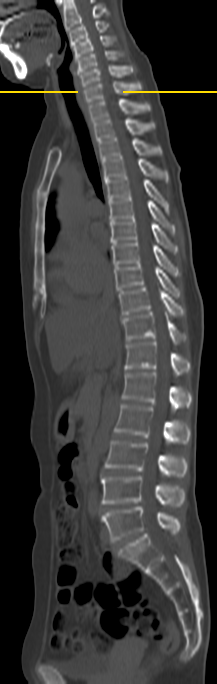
Sagittal CT along the spine; the yellow line, broken over the vertebra, marks the level of the next picture.
The slice is at C7.
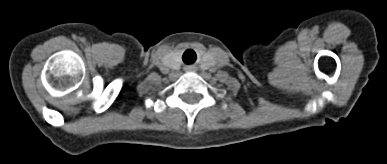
Transverse CT slice, soft-tissue window.
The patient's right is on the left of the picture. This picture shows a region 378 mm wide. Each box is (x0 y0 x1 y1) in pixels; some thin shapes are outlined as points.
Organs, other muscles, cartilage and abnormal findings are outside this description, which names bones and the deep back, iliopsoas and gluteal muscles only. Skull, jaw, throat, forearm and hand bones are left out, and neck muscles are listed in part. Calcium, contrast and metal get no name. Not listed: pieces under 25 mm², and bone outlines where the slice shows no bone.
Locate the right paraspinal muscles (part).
At (157 108 184 127).
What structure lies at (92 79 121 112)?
Right clavicle.
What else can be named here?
Left scapula: (319 92 333 104)
Right scapula: (70 77 102 103) and (42 107 63 125)
Right rib 1: (146 99 151 106)
Left paraspinal muscles (part): (197 108 221 129)
C7: outline 184,73 195,73 210,86 225,90 225,94 218,97 209,86 206,89 214,103 195,113 191,129 187,126 186,113 179,106 167,105 173,87 160,94
Left clavicle: (306 102 315 110)
Right humerus: (41 50 84 96)
Left humerus: (314 50 340 84)
Part of T1: (155 101 165 111)